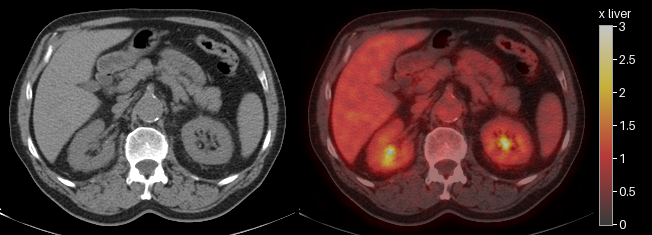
FDG PET/CT, transverse slice; CT on the left, PET fused with CT on the right.
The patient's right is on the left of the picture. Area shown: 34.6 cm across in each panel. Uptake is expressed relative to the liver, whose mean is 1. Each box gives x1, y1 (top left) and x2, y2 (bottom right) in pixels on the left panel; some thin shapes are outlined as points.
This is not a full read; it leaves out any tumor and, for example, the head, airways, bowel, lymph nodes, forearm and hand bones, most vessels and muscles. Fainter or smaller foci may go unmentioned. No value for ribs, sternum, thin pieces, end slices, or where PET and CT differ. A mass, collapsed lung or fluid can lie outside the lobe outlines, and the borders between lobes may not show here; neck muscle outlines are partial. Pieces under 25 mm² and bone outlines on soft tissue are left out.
The slice passes through the abdomen.
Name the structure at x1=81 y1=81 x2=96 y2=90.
Gallbladder.
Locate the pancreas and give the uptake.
Outline 143,59 149,60 154,67 164,62 195,85 218,87 219,108 211,110 201,107 187,91 186,95 179,94 161,80 161,71 155,68 149,75 137,81 130,78 123,80 125,69 135,68; about 0.6 x liver.
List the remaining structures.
Right kidney: x1=68 y1=119 x2=114 y2=169; about 1.3 x liver
Right psoas muscle: x1=119 y1=157 x2=122 y2=163
Spleen: x1=237 y1=94 x2=263 y2=157; about 0.7 x liver
Liver: x1=33 y1=28 x2=131 y2=162; mean uptake on this slice 1.0 times the whole liver's mean
Left ribs: x1=263 y1=131 x2=270 y2=149 and x1=219 y1=176 x2=236 y2=185
Portal or splenic vein: x1=118 y1=79 x2=136 y2=91 and x1=173 y1=90 x2=187 y2=102
Right paraspinal muscles: x1=79 y1=179 x2=139 y2=211; about 0.3 x liver
IVC: x1=111 y1=101 x2=127 y2=114
Vertebrae (parts of two levels): x1=125 y1=128 x2=167 y2=183 and outline 155,174 159,180 155,181 147,188 150,197 143,199 141,196 145,191 145,185 135,179 138,175 141,175 147,180; about 0.7 x liver
Left kidney: x1=182 y1=117 x2=233 y2=163; about 1.1 x liver
Left adrenal: x1=171 y1=103 x2=185 y2=112
Right ribs: x1=27 y1=84 x2=31 y2=99 and x1=28 y1=139 x2=37 y2=158 and x1=58 y1=178 x2=74 y2=186
Left paraspinal muscles: x1=154 y1=175 x2=212 y2=209; about 0.2 x liver
Aorta: x1=134 y1=95 x2=162 y2=122; about 0.8 x liver
Stomach with its contents: x1=98 y1=28 x2=159 y2=71; about 0.4 x liver
On PET there is increased uptake at x1=201 y1=138 x2=210 y2=149, in or next to the left kidney (up to 2.9 x liver). Increased uptake in or close to the right kidney lies at x1=86 y1=147 x2=95 y2=161; peak above the display maximum of 3 x liver.